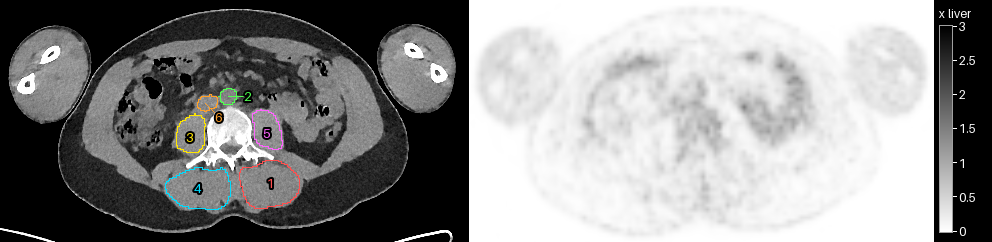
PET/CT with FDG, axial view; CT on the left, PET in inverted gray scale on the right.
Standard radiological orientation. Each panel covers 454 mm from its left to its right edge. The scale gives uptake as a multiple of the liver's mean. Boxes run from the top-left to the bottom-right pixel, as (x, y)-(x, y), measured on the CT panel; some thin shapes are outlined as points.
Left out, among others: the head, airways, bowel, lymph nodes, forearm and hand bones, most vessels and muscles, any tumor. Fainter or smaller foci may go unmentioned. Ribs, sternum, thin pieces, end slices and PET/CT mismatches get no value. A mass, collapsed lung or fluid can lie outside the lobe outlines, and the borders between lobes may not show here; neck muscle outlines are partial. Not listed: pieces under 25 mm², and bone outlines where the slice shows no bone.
Abdominal level.
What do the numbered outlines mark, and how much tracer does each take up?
1: left deep back muscles, mean uptake 0.3 times the liver's
2: aorta, mean uptake 0.7 times the liver's
3: right psoas, mean uptake 0.2 times the liver's
4: right deep back muscles, mean uptake 0.2 times the liver's
5: left psoas, mean uptake 0.2 times the liver's
6: inferior vena cava, mean uptake 0.7 times the liver's
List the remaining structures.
Vertebra: outline (227, 108) (245, 114) (251, 123) (249, 138) (252, 145) (271, 158) (265, 154) (238, 158) (232, 173) (222, 158) (210, 161) (208, 165) (200, 161) (187, 168) (187, 163) (206, 148) (209, 139) (207, 126) (213, 114); mean uptake 0.7 times the liver's